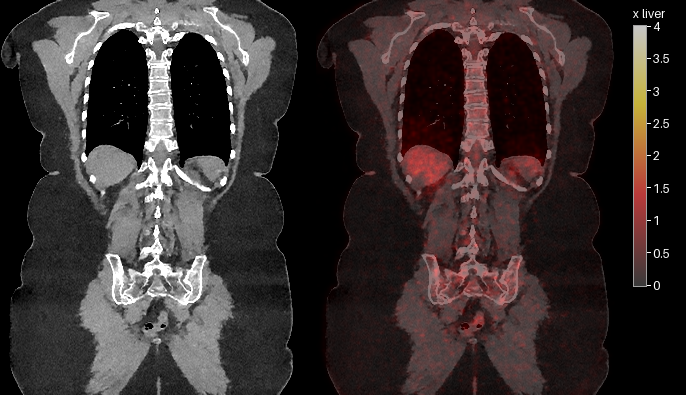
FDG PET/CT, coronal view; CT on the left, PET fused with CT on the right.
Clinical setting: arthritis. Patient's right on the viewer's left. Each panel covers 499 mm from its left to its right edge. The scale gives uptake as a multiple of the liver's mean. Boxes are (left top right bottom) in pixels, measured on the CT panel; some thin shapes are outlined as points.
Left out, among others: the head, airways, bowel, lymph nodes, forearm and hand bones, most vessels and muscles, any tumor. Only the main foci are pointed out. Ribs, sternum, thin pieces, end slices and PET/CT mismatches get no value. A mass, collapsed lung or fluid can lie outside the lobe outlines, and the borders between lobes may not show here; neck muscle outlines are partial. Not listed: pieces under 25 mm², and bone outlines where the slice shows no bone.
The plane lies in the back part of the trunk.
Liver (87 145 134 185): mean uptake on this slice 1.0 times the whole liver's mean. Left lower lobe (171 42 230 163): mean uptake 0.2 times the liver's. Right lower lobe (85 56 146 165): mean uptake 0.3 times the liver's. The left upper lobe is at (180 32 214 51). Right upper lobe, (91 30 144 73), mean uptake 0.2 times the liver's. The spleen is at (197 156 223 179), mean uptake 0.7 times the liver's. Left deep back muscles (160 181 201 259) and (159 5 178 28): mean uptake 0.2 times the liver's. Right deep back muscles (112 197 154 259) and (133 5 154 26): mean uptake 0.3 times the liver's. The left gluteus maximus is at (171 276 227 390), mean uptake 0.2 times the liver's. Right gluteus maximus, (83 279 145 390), mean uptake 0.2 times the liver's. The left gluteus medius is at (204 264 213 281). Right gluteus medius, (99 259 111 290), mean uptake 0.2 times the liver's. Left ilium, (184 254 205 301), mean uptake 0.6 times the liver's. Right ilium (105 254 128 303): mean uptake 0.5 times the liver's. The sacrum is at (123 255 188 304), mean uptake 0.6 times the liver's. The left scapula is at outline 210,6 214,6 215,7 215,8 216,9 216,11 215,12 215,15 217,17 217,19 219,21 220,21 222,24 223,24 224,25 228,25 230,27 230,28 231,29 232,29 235,32 235,34 236,35 237,35 237,38 238,39 238,41 239,42 239,46 240,47 242,47 242,49 243,50 246,51 247,52 247,54 248,55 248,61 246,64 245,64 243,61 243,52 242,51 241,51 238,48 238,39 237,38 236,38 236,36 233,33 233,32 232,31 230,31 228,29 227,29 226,28 224,28 224,27 223,26 222,26 220,24 219,24 218,23 218,22 214,19 214,17 210,13 208,13 208,11 206,9 207,8 207,7 209,7. Right scapula at outline 93,10 106,12 106,15 98,19 90,31 78,37 72,60 68,63 65,55 73,48 77,35 79,32 90,29 93,25 94,17 91,13. Vertebrae (parts of 16 levels) (154 7 158 11) and (154 17 160 23) and (136 21 167 35) and (171 21 177 28) and (147 35 153 43) and (161 35 170 41) and (149 50 167 63) and (149 65 167 76) and (147 79 169 91) and (149 92 170 105) and (149 106 171 119) and (149 122 172 136) and (147 137 158 150) and (164 139 171 149) and (147 156 156 181) and (161 157 171 181) and (135 174 151 188) and (168 175 171 185) and (151 185 162 199) and (144 196 148 200) and (154 205 159 216) and (154 224 158 236) and (144 239 162 251): mean uptake 0.7 times the liver's. Right ribs: (110 22 133 30) and (139 37 146 43) and (93 42 101 53) and (146 47 149 56) and (88 60 93 69) and (85 76 89 86) and (83 94 87 103) and (82 110 85 120) and (82 129 85 139) and (145 141 146 148) and (82 152 85 161) and (140 162 146 170) and (90 175 95 183) and (101 190 103 195). The left ribs are at (171 32 184 40) and (204 35 215 44) and (167 49 171 55) and (218 54 223 60) and (168 61 170 68) and (223 69 228 79) and (227 86 231 94) and (229 102 231 113) and (230 124 234 133) and (172 141 176 149) and (230 150 234 158) and (174 166 192 184) and (220 177 226 184) and (197 185 210 190).